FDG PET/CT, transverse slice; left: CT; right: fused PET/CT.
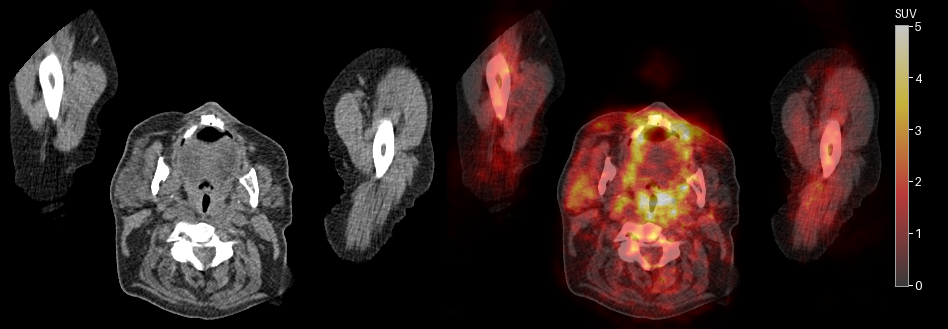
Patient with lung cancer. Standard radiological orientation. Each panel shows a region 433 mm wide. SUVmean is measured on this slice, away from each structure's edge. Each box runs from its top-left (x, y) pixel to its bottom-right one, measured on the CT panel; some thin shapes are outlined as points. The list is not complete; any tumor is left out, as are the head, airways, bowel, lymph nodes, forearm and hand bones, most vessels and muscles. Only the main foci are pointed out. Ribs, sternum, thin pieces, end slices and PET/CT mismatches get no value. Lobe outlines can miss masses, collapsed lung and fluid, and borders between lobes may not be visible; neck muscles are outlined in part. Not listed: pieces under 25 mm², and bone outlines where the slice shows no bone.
Level of the upper cervical spine.
Left humerus (373, 121) to (393, 177): SUVmean 2.1. Right humerus, (40, 55) to (62, 119), SUVmean 2.0. Cervical vertebrae (parts of two levels) (167, 223) to (214, 241) and (207, 234) to (236, 265) and (172, 240) to (202, 270): SUVmean 1.7.
Increased uptake at the level of the upper neck, left of the midline, in front of the spine covers (190, 177) to (247, 223) (peak above SUV 5, the top of the scale). An area of increased uptake lies at the level of the upper neck, over 4 cm in front of the spine, covering (185, 112) to (253, 161); peak above SUV 5, the top of the scale. Focal uptake at the level of the upper neck, over 4 cm in front of the spine, left of the midline, at (236, 149) to (241, 158): peak SUV 3.9 in this picture. A focus of increased uptake lies at the level of the upper neck, over 4 cm in front of the spine, at (177, 163) to (187, 183); peak SUV 3.9 in this picture. A focus of increased uptake lies at the level of the upper neck, right of the midline, in front of the spine, at (169, 198) to (182, 210); peak SUV 3.7 in this picture.